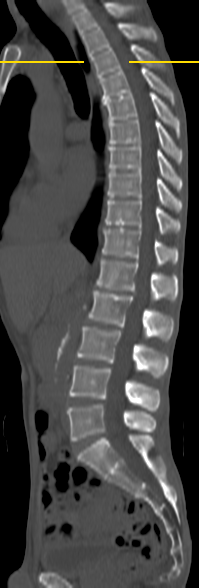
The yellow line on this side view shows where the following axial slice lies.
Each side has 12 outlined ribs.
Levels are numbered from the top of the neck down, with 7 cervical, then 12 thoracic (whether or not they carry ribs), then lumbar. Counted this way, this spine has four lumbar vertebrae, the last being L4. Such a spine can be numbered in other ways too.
Level: T4.
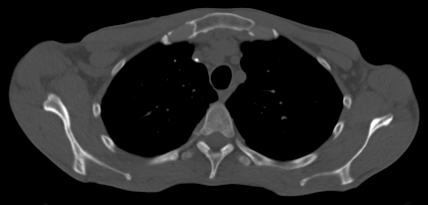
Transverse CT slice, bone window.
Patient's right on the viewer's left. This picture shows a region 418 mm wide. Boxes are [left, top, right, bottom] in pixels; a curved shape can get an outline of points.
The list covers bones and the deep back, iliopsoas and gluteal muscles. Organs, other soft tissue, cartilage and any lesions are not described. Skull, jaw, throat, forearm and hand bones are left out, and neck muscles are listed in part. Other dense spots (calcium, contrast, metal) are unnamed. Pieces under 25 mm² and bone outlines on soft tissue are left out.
[{"structure": "T4 vertebra", "location": "[201, 104, 233, 137] and outline 197,144 209,147 209,151 213,153 232,147 216,166 213,177 210,177 210,160 204,152 197,148"}, {"structure": "part of T5", "location": "[239, 156, 249, 165] and [221, 144, 232, 151] and [182, 152, 190, 157] and [197, 141, 207, 146]"}, {"structure": "left 2nd rib", "location": "[318, 58, 330, 69]"}, {"structure": "left 3rd rib", "location": "[344, 96, 350, 108]"}, {"structure": "left 4th rib", "location": "[333, 123, 343, 139]"}, {"structure": "left 5th rib", "location": "outline 235,139 275,161 277,166 311,153 315,153 315,159 296,168 261,165 252,161 235,143"}, {"structure": "right 1st rib", "location": "[161, 35, 170, 43]"}, {"structure": "right 2nd rib", "location": "[111, 59, 124, 75]"}, {"structure": "right 3rd rib", "location": "[93, 104, 99, 117]"}, {"structure": "right 4th rib", "location": "[102, 135, 113, 151]"}, {"structure": "right 5th rib", "location": "[151, 149, 179, 162] and [191, 131, 199, 141]"}, {"structure": "sternum", "location": "[191, 12, 253, 33]"}, {"structure": "left scapula", "location": "outline 386,114 392,116 389,124 378,128 352,161 350,182 342,184 336,175 330,174 319,179 311,177 301,184 301,180 311,172 334,170 347,162 364,143 372,119"}, {"structure": "right scapula", "location": "outline 49,93 57,95 66,107 78,143 101,162 128,173 130,180 113,169 98,167 94,162 87,164 84,174 73,168 74,156 63,124 42,105"}, {"structure": "left deep back muscles", "location": "[221, 158, 252, 179]"}, {"structure": "right deep back muscles", "location": "[177, 155, 209, 175]"}]